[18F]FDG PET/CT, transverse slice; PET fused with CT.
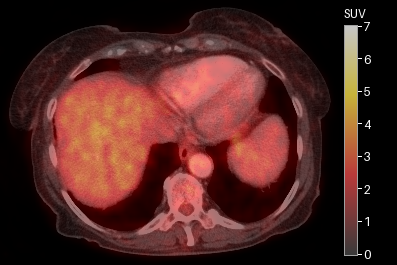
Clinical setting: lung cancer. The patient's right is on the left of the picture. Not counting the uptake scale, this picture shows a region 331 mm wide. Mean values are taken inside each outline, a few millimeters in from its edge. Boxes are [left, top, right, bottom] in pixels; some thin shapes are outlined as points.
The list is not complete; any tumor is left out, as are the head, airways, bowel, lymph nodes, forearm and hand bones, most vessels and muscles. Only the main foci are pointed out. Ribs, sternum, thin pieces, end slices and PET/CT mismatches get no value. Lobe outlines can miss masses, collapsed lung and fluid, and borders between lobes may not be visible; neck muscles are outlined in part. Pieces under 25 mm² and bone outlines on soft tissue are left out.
Level of the lung bases and upper abdomen.
Liver [56, 75, 158, 205]: mean SUV 3.0. Lower lobe of the left lung outline 274,78 283,84 295,112 296,160 292,185 272,212 242,222 230,217 208,192 214,161 207,150 229,143 227,166 239,181 261,189 276,182 287,168 290,133 280,114 261,109: mean SUV 0.7, well below the liver. Lower lobe of the right lung outline 157,144 175,146 179,163 164,178 158,205 143,225 130,229 110,228 94,222 76,205 73,199 82,206 106,209 132,195 144,178 151,149: mean SUV 0.8, well below the liver. Middle lobe of the right lung: [77, 59, 115, 77]. Spleen, [230, 116, 286, 182], mean SUV 2.5, below the liver. Heart muscle [194, 64, 264, 138]: mean SUV 1.9, below the liver. The left ventricle is at [227, 75, 256, 106]. Right ventricle [160, 55, 244, 109]: mean SUV 2.3, below the liver. Aorta [190, 153, 212, 177]: mean SUV 2.6, similar to the liver. IVC [150, 119, 175, 143]: mean SUV 2.1, below the liver. The left paraspinal muscles are at [193, 224, 238, 243], mean SUV 1.0. The right paraspinal muscles are at [142, 226, 184, 245], mean SUV 1.0. Vertebrae (parts of two levels) [160, 173, 215, 229] and [184, 226, 193, 245]: mean SUV 2.2. The right ribs are at [70, 59, 90, 78] and [48, 99, 55, 118] and [50, 146, 56, 166] and [63, 192, 104, 231] and [137, 212, 165, 234]. Left ribs: [264, 59, 284, 78] and [293, 98, 301, 115] and [297, 136, 301, 158] and [276, 181, 298, 214] and [207, 209, 241, 228].